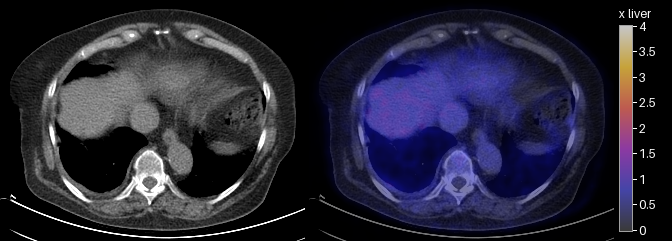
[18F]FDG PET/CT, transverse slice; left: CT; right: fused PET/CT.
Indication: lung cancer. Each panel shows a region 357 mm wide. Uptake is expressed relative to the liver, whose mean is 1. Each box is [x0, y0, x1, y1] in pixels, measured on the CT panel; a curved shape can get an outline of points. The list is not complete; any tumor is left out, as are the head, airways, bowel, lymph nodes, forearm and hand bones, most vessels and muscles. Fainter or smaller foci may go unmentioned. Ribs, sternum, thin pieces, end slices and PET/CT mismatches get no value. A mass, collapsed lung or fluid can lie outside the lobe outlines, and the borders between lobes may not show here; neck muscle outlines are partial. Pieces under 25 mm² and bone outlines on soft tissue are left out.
Lower chest and upper abdomen.
On this slice:
Liver: [58, 70, 145, 135]; here 0.9 times the whole liver's mean
Left lower lobe: [178, 133, 252, 196]; mean uptake 0.4 times the liver's
Right lower lobe: [59, 133, 147, 180]; mean uptake 0.5 times the liver's
Right middle lobe: [66, 62, 108, 80]
Spleen: [221, 143, 231, 149]
Myocardium: [187, 79, 218, 116]
Right ventricle: [156, 69, 199, 100]
Aorta: [167, 143, 193, 174]; mean uptake 0.6 times the liver's
Inferior vena cava: [130, 102, 158, 132]; mean uptake 0.8 times the liver's
Left deep back muscles: [154, 195, 197, 214]; mean uptake 0.4 times the liver's
Right deep back muscles: [105, 195, 145, 213]; mean uptake 0.5 times the liver's
Vertebrae (parts of two levels): [135, 151, 164, 190] and [141, 190, 160, 203]; mean uptake 0.8 times the liver's
Right ribs: [49, 82, 55, 97] and [50, 127, 54, 146] and [115, 178, 136, 199] and [64, 179, 90, 202]
Left ribs: [263, 83, 269, 101] and [257, 131, 264, 151] and [165, 176, 179, 194] and [209, 183, 239, 204]